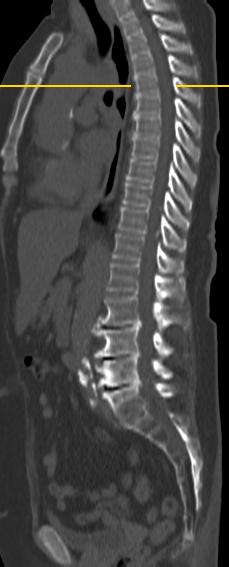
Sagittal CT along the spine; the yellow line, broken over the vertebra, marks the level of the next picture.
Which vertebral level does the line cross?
The line crosses the T5 vertebral body.
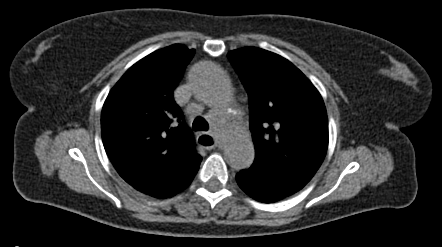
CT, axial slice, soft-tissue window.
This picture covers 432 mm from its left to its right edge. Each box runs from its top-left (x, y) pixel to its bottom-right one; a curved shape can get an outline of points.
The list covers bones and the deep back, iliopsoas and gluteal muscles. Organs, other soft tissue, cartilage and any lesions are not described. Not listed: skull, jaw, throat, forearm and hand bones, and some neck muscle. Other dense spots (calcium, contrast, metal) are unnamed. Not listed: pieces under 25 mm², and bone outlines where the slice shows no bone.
[{"structure": "T5", "location": "(200, 155) to (227, 183) and (196, 189) to (230, 205)"}, {"structure": "left rib 3", "location": "(260, 43) to (289, 59)"}, {"structure": "left rib 4", "location": "(311, 77) to (326, 97)"}, {"structure": "left rib 5", "location": "(328, 118) to (335, 156)"}, {"structure": "left rib 6", "location": "outline (310, 188) (306, 196) (284, 210) (263, 210) (244, 199) (259, 204) (278, 204) (292, 200)"}, {"structure": "right rib 3", "location": "(125, 46) to (156, 68)"}, {"structure": "right rib 4", "location": "(96, 86) to (109, 110)"}, {"structure": "right rib 5", "location": "(96, 137) to (110, 174)"}, {"structure": "sternum", "location": "(204, 40) to (224, 55)"}, {"structure": "left scapula", "location": "(308, 162) to (358, 205)"}, {"structure": "right scapula", "location": "outline (73, 148) (78, 149) (82, 154) (91, 177) (104, 190) (113, 195) (118, 200) (119, 205) (90, 179) (84, 165) (70, 155) (69, 150)"}, {"structure": "left paraspinal muscles", "location": "(217, 198) to (247, 217)"}, {"structure": "right paraspinal muscles", "location": "(179, 197) to (209, 216)"}]